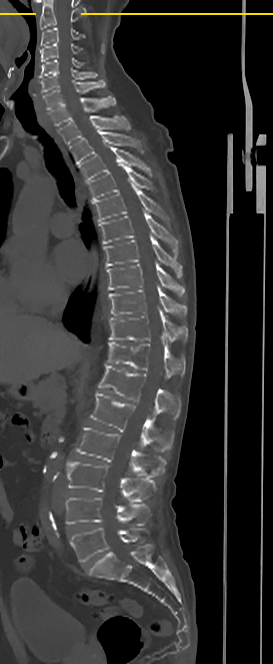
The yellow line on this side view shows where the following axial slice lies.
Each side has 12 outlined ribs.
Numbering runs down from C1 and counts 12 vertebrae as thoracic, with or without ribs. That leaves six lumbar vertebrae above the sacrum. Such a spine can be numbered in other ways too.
The line crosses the C2 vertebral body.
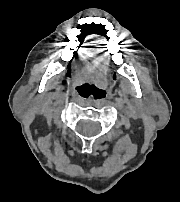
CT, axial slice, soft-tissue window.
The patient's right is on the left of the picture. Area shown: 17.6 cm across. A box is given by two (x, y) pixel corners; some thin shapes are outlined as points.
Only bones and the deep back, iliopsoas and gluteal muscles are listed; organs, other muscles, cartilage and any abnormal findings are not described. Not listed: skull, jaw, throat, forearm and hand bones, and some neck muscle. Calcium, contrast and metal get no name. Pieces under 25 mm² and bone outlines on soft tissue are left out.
Anatomy:
C2 vertebra: (62, 104)-(116, 153)